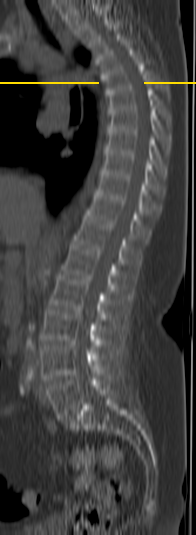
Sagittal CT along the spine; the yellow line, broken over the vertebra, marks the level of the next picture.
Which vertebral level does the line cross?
The line crosses the T5 vertebral body.
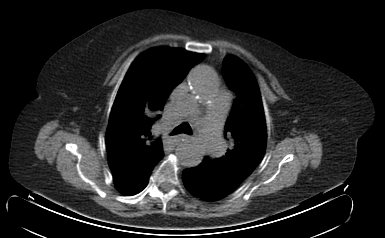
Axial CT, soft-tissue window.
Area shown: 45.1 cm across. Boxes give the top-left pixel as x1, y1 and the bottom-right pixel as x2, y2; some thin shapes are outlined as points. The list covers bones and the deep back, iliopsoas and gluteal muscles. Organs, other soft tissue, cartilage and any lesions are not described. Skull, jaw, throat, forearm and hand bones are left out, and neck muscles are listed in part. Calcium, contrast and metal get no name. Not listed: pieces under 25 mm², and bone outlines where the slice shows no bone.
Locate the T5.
At x1=154 y1=158 x2=177 y2=183 and x1=159 y1=192 x2=176 y2=211.
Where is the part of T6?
At x1=150 y1=187 x2=158 y2=196.
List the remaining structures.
Left scapula: x1=244 y1=155 x2=292 y2=198
Sternum: x1=186 y1=41 x2=211 y2=52
Right scapula: outline 68,144 75,144 78,147 80,169 83,175 94,182 106,194 105,196 102,196 90,183 82,178 77,168 78,160 75,154 66,147
Left rib 4: x1=260 y1=154 x2=269 y2=171
Right rib 6: outline 151,178 151,188 140,200 125,202 117,198 132,197 140,193 149,184
Left rib 3: x1=264 y1=101 x2=269 y2=134
Left paraspinal muscles: x1=168 y1=197 x2=190 y2=210
Right rib 4: x1=100 y1=136 x2=104 y2=154
Right paraspinal muscles: x1=141 y1=198 x2=160 y2=209
Right rib 3: x1=108 y1=57 x2=131 y2=113
Left rib 5: x1=233 y1=184 x2=247 y2=198
Right rib 5: x1=105 y1=171 x2=111 y2=184